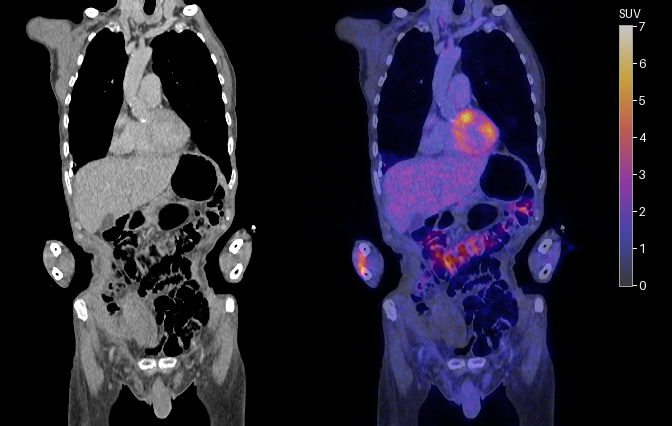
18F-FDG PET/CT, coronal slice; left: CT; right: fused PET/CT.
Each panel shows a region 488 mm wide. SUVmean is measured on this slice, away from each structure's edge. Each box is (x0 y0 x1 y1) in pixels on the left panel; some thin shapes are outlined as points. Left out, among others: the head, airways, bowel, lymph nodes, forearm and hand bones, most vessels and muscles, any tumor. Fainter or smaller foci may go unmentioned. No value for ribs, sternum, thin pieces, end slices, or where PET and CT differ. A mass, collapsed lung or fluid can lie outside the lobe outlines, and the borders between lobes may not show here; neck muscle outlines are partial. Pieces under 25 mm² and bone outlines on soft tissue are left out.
The plane lies in the front part of the trunk.
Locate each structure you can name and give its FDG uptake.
| Structure | Location | Uptake |
|---|---|---|
| gallbladder | (100 214 114 230) | SUVmean 1.5 |
| liver | (73 154 178 232) | SUVmean 2.1 |
| left lower lobe | (197 133 230 177) | SUVmean 0.4 |
| right lower lobe | (70 137 106 168) | SUVmean 0.5 |
| right middle lobe | (68 99 120 149) | SUVmean 0.3 |
| left upper lobe | (151 30 226 142) | SUVmean 0.4 |
| right upper lobe | (71 28 126 104) | SUVmean 0.4 |
| pancreas | (143 190 175 222) | SUVmean 1.6 |
| stomach | (169 152 217 202) and (161 220 165 226) | SUVmean 0.4 |
| left thyroid lobe | (144 6 161 23) | SUVmean 1.1 |
| right thyroid lobe | (132 0 143 23) | SUVmean 1.3 |
| myocardium | outline 154,109 170,109 186,120 191,129 191,136 189,137 189,142 182,149 161,151 150,142 145,122 151,122 162,145 172,148 180,145 185,138 185,129 177,117 170,113 163,113 155,117 152,113 | SUVmean 3.1 |
| right atrium | (110 105 133 151) | SUVmean 1.5 |
| left ventricle | (147 114 184 147) | SUVmean 3.0 |
| right ventricle | (129 122 160 155) | SUVmean 1.9 |
| aorta | (123 47 151 117) | SUVmean 1.4 |
| left external iliac or femoral artery | (201 347 203 357) | - |
| right external iliac or femoral artery | (110 349 112 357) | - |
| portal and splenic vein | (124 190 130 194) | - |
| pulmonary artery | (139 73 159 104) | SUVmean 1.7 |
| left iliopsoas | (216 321 227 346) | - |
| right iliopsoas | (87 323 98 352) | - |
| left pubic bone near the pubic tubercle | (159 357 175 369) | SUVmean 1.6 |
| left ilium | (226 298 233 311) | - |
| right ilium | (74 298 86 320) | SUVmean 1.0 |
| right pubic bone near the pubic tubercle | (139 358 154 369) | - |
| left clavicle | (183 4 196 16) | SUVmean 0.8 |
| right clavicle | (85 8 97 16) | - |
| right ribs | (107 23 118 31) and (88 34 95 40) and (77 56 81 65) and (70 77 76 85) and (65 96 69 104) and (63 116 67 127) and (63 143 67 155) and (65 171 70 192) | - |
| left ribs | (180 24 187 31) and (197 34 203 40) and (211 54 215 63) and (218 75 222 83) and (221 94 225 102) and (225 113 230 125) and (227 139 231 153) and (230 169 234 183) | - |
A focus of increased uptake lies in or next to an elbow, forearm or hand, at (49 255 55 273); peak SUV 5.5 in this picture.
There is increased uptake outside the named organs at (134 257 144 265) and (127 251 128 254) (highest among them: peak SUV 4.8 in this picture).